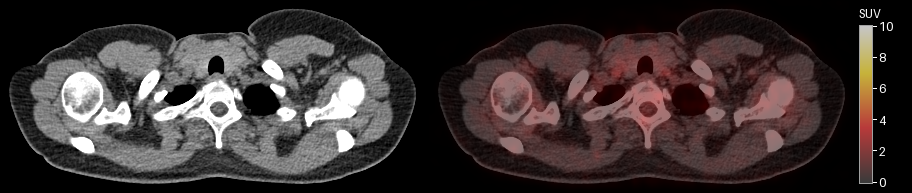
18F-FDG PET/CT, axial slice; left: CT; right: fused PET/CT.
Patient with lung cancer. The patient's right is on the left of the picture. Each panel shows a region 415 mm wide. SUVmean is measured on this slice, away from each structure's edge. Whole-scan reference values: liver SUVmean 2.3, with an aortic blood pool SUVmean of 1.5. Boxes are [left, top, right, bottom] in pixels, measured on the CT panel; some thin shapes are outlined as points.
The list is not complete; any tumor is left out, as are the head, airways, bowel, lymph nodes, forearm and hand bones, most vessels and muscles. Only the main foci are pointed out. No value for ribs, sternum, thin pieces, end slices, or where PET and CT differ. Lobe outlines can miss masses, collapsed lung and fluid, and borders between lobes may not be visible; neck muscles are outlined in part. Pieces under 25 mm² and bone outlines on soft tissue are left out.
The slice passes through the thoracic inlet.
On this slice:
Left upper lobe: [245, 85, 277, 113]
Right upper lobe: [166, 86, 193, 104]
Left thyroid lobe: [217, 49, 243, 74]; SUVmean 1.4, below the liver
Right thyroid lobe: [196, 48, 216, 76]
Left deep back muscles: [225, 123, 253, 148]; SUVmean 0.7
Right deep back muscles: [183, 120, 211, 145]; SUVmean 0.7
Left clavicle: [262, 60, 283, 80]
Right clavicle: [138, 69, 159, 100]; SUVmean 0.9
Left humerus: [334, 77, 365, 108]; SUVmean 1.3
Right humerus: [62, 72, 102, 122]; SUVmean 1.0
Left scapula: [305, 94, 356, 126] and [336, 129, 354, 151]; SUVmean 1.1
Right scapula: [91, 102, 130, 124] and [70, 137, 93, 152]; SUVmean 1.2
Vertebrae (parts of two levels): [203, 83, 216, 91] and outline 223,86 230,89 234,107 241,116 224,126 219,137 221,147 217,147 211,123 202,116 186,119 185,114 202,105 211,89; SUVmean 1.7
Right ribs: [155, 91, 167, 101] and outline 200,92 201,99 185,108 182,113 168,119 155,117 155,114 163,109 182,105
Left ribs: [271, 85, 284, 96] and [235, 92, 240, 98] and [277, 108, 294, 119]